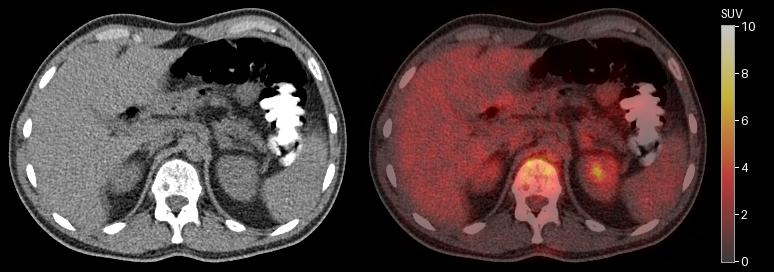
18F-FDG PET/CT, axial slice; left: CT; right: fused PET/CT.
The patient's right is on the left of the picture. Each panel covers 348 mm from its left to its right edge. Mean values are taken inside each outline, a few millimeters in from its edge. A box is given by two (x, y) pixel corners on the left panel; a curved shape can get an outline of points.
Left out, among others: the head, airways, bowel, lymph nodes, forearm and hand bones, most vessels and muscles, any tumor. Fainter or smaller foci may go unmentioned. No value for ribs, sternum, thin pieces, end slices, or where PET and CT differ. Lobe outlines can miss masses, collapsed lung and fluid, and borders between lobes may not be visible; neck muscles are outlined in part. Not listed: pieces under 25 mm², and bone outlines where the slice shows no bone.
Abdominal level.
Anatomy and uptake:
- Left adrenal gland: (217, 134)-(233, 148)
- Right adrenal gland: (138, 146)-(156, 156)
- Gallbladder: (94, 111)-(113, 127)
- Left kidney: (217, 155)-(257, 200); SUVmean 3.1
- Right kidney: (109, 161)-(140, 191); SUVmean 2.4
- Liver: (29, 43)-(190, 228); SUVmean 2.1
- Pancreas: (221, 117)-(265, 150); SUVmean 1.6
- Spleen: (262, 135)-(327, 220); SUVmean 1.7
- Stomach: (175, 83)-(224, 103); SUVmean 1.2
- Aorta: (185, 138)-(207, 160); SUVmean 2.1
- Inferior vena cava: (143, 131)-(171, 147); SUVmean 2.3
- Portal and splenic vein: (131, 123)-(147, 130) and (212, 121)-(224, 131)
- Left deep back muscles: (185, 218)-(248, 248); SUVmean 0.8
- Right deep back muscles: (111, 217)-(170, 247); SUVmean 0.7
- Vertebrae (parts of two levels): (152, 160)-(200, 225) and outline (181, 211) (187, 211) (191, 220) (186, 220) (180, 226) (177, 232) (179, 234) (177, 237) (180, 240) (174, 242) (172, 240) (175, 234) (174, 226) (168, 220) (158, 219) (158, 217) (165, 212) (166, 215) (171, 214) (177, 218)
- Right ribs: (40, 68)-(54, 87) and (24, 118)-(31, 136) and (26, 164)-(34, 185) and (54, 214)-(73, 228) and (103, 223)-(124, 233)
- Left ribs: (308, 58)-(321, 79) and (329, 114)-(336, 131) and (323, 164)-(333, 188) and (272, 220)-(297, 234) and (226, 221)-(244, 230)
Increased uptake in or close to the left kidney lies at (231, 162)-(245, 181); peak SUV 6.2 in this picture.
There is a focus of increased uptake at the edge of the spine (peak SUV 6.1 in this picture), at (160, 154)-(197, 186). At the edge of a vertebra, degenerative change or muscle can take up FDG; infection, inflammation or a tumor can look the same.